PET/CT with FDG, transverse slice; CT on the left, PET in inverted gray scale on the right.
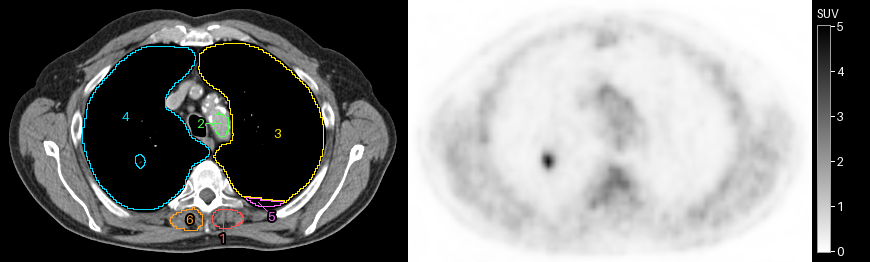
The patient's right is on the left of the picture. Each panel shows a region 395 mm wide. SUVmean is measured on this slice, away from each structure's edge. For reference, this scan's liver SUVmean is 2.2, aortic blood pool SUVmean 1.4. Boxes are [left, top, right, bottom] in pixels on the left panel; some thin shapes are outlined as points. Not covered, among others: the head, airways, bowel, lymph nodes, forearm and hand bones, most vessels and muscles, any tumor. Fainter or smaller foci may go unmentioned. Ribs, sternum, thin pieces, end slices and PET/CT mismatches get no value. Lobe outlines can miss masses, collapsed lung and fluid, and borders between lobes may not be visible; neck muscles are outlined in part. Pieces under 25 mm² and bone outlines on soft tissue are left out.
Thoracic level.
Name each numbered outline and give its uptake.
1: left paraspinal muscles, mean SUV 0.9
2: aorta
3: upper lobe of the left lung, mean SUV 0.3, well below the liver
4: upper lobe of the right lung, mean SUV 0.4, well below the liver
5: lower lobe of the left lung
6: right paraspinal muscles, mean SUV 0.9
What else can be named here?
Left scapula: outline 358,144 363,147 361,156 349,166 338,192 319,216 313,230 307,232 316,214 338,187 347,167 350,152
Right scapula: outline 45,141 51,141 57,146 61,175 87,208 97,230 90,226 84,208 61,180 57,161 46,152
Sternum: [181, 27, 211, 45]
Vertebrae (parts of two levels): [195, 161, 215, 171] and [175, 167, 240, 209]; mean SUV 2.0
Right ribs: [84, 67, 108, 94] and [72, 112, 81, 145] and [170, 181, 191, 207] and [93, 184, 126, 214]
Left ribs: [295, 69, 317, 91] and [323, 104, 332, 128] and outline 323,169 325,173 319,185 299,208 283,216 270,214 278,212 299,198 and [224, 180, 231, 192]
Focal uptake in the right lung field, in or next to the upper lobe of the right lung, at [136, 155, 144, 166]: SUV up to 4.8 here.